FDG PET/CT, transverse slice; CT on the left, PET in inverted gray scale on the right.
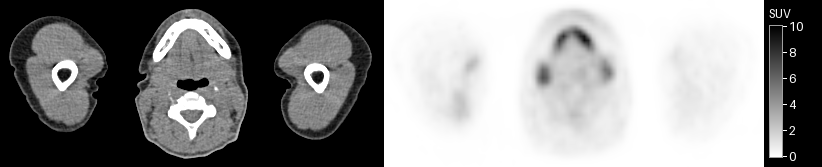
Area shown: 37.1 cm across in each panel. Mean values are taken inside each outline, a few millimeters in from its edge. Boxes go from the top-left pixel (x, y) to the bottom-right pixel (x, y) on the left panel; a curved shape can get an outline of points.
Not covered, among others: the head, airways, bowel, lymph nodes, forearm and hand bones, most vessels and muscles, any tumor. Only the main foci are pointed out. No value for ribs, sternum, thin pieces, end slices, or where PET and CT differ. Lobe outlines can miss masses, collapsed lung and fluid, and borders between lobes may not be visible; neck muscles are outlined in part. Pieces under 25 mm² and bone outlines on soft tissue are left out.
Level of the middle cervical spine.
Outlined structures:
- Left humerus: (304, 63) to (328, 92); SUVmean about 0.6
- Right humerus: (52, 60) to (77, 90); SUVmean about 0.6
- Cervical vertebrae (parts of two levels): (185, 92) to (196, 97) and outline (182, 97) (185, 101) (198, 101) (201, 97) (207, 106) (215, 109) (213, 116) (205, 117) (198, 124) (192, 139) (183, 123) (168, 116) (170, 107) (175, 106)
An area of increased uptake lies at the level of the middle of the neck, near the midline, in front of the spine, covering (168, 25) to (230, 83); peak SUV 9.4 in this picture. There is a focus of increased uptake at the level of the middle of the neck, right of the midline, in front of the spine (peak SUV 6.7 in this picture), at (151, 62) to (170, 88). A focus of increased uptake lies at the level of the middle of the neck, near the midline, in front of the spine, at (192, 67) to (202, 79); peak SUV 2.9 in this picture.